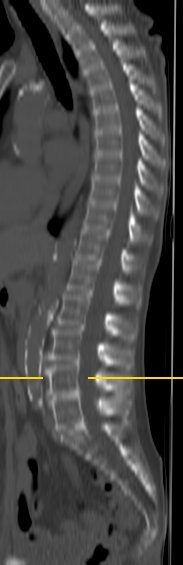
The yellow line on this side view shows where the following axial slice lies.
The slice is at L4.
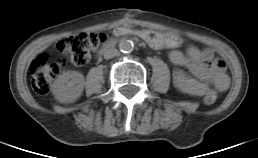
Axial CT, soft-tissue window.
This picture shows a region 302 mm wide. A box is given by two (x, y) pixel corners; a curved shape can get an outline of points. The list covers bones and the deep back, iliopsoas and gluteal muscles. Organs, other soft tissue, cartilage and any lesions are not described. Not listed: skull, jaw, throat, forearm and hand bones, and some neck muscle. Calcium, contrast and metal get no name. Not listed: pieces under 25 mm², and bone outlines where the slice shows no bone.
[{"structure": "L4", "location": "outline (124, 59) (143, 66) (145, 86) (153, 97) (145, 97) (132, 105) (128, 130) (127, 105) (120, 100) (104, 101) (99, 97) (112, 85) (110, 74) (113, 65)"}, {"structure": "left paraspinal muscles", "location": "(134, 104)-(179, 133)"}, {"structure": "right paraspinal muscles", "location": "(76, 105)-(125, 135)"}, {"structure": "left psoas muscle", "location": "(150, 59)-(168, 91)"}, {"structure": "right psoas muscle", "location": "(85, 67)-(103, 93)"}]